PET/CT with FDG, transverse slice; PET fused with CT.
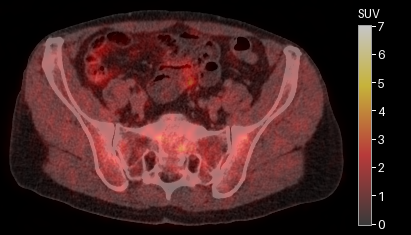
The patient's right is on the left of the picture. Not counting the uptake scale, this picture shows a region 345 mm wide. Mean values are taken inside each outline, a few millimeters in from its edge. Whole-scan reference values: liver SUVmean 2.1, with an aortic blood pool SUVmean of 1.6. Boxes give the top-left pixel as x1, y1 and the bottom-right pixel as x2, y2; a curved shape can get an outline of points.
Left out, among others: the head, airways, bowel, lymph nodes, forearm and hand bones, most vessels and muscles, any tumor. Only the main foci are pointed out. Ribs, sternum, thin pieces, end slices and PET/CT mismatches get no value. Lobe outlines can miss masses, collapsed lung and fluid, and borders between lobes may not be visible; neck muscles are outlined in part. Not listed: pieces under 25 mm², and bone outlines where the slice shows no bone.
The slice passes through the pelvis.
The left iliac artery is at x1=224 y1=79 x2=231 y2=87. Right iliac artery: x1=126 y1=79 x2=134 y2=85. Left iliac vein: x1=207 y1=97 x2=222 y2=112. Right iliac vein: x1=129 y1=93 x2=142 y2=110. The left deep back muscles are at x1=175 y1=188 x2=208 y2=207, SUVmean 0.9. Right deep back muscles, x1=129 y1=183 x2=163 y2=205, SUVmean 1.0. Left gluteus maximus, x1=238 y1=153 x2=303 y2=201, SUVmean 1.0. The right gluteus maximus is at x1=44 y1=149 x2=105 y2=196, SUVmean 1.0. The left gluteus medius is at outline 307,73 316,76 322,96 313,130 297,144 252,165 253,153 264,136 300,104, SUVmean 1.2. Right gluteus medius x1=24 y1=74 x2=91 y2=159: SUVmean 1.2. Right gluteus minimus: x1=46 y1=83 x2=60 y2=104. Left iliopsoas, x1=221 y1=59 x2=285 y2=124, SUVmean 1.2. Right iliopsoas, x1=66 y1=65 x2=129 y2=119, SUVmean 1.4. Left ilium outline 286,46 294,46 300,53 293,98 265,126 252,146 245,178 239,187 231,195 217,198 213,196 212,185 232,148 232,126 259,122 274,105 286,78: SUVmean 1.7. The right ilium is at outline 50,37 63,39 60,56 72,98 92,119 114,126 111,145 122,165 125,189 112,189 98,175 86,131 47,79 43,57 46,40, SUVmean 1.7. The sacrum is at x1=113 y1=114 x2=229 y2=199, SUVmean 1.9.